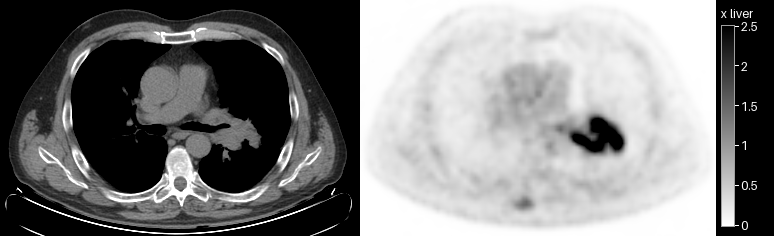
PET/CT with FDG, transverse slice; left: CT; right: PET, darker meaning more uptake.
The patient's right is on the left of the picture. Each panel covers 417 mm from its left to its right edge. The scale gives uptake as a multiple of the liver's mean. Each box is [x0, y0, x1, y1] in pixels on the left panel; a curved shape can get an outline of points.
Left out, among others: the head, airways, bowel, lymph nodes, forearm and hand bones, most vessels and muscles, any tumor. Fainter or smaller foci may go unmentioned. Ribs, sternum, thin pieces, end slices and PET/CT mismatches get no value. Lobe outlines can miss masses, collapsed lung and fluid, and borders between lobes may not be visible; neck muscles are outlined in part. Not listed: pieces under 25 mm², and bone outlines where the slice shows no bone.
Chest.
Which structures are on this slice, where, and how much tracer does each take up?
| Structure | Location | Uptake |
|---|---|---|
| left lower lobe | [199, 144, 278, 184] | mean uptake 0.4 times the liver's |
| right lower lobe | [117, 137, 166, 183] | mean uptake 0.4 times the liver's |
| left upper lobe | [194, 41, 290, 149] | mean uptake 0.2 times the liver's |
| right upper lobe | [72, 40, 169, 175] | mean uptake 0.3 times the liver's |
| aorta | [141, 67, 176, 102] and [186, 133, 210, 157] | mean uptake 0.8 times the liver's |
| pulmonary artery | [145, 67, 215, 127] and [221, 133, 236, 143] and [211, 130, 216, 134] | mean uptake 0.8 times the liver's |
| left deep back muscles | [186, 197, 214, 213] | mean uptake 0.4 times the liver's |
| right deep back muscles | [143, 197, 177, 214] | mean uptake 1.1 times the liver's |
| left scapula | outline 318,148 320,149 318,155 309,164 303,165 290,181 280,185 283,180 293,174 307,155 | - |
| right scapula | outline 40,148 56,158 74,180 84,183 86,187 73,182 58,163 45,161 39,153 | - |
| sternum | [160, 30, 195, 43] | - |
| vertebrae (parts of two levels) | [168, 149, 189, 162] and outline 171,159 172,165 183,164 186,168 188,164 185,161 190,164 190,182 207,195 206,200 192,194 171,194 160,201 153,199 169,183 167,162 and [176, 195, 186, 204] | - |
| right ribs | [71, 50, 88, 75] and [63, 104, 72, 130] and [73, 151, 88, 177] and outline 165,174 166,183 146,199 118,201 108,197 112,195 110,192 130,195 151,190 | - |
| left ribs | [264, 45, 283, 63] and [290, 96, 297, 118] and [278, 143, 292, 170] and outline 194,172 204,184 216,192 238,194 257,187 265,188 257,197 246,201 211,198 210,190 191,180 | - |
An area of increased uptake lies in the left lung field, in or next to the left upper lobe, covering [211, 115, 264, 153]; peak above 2.5 times the liver's mean, the top of the scale.